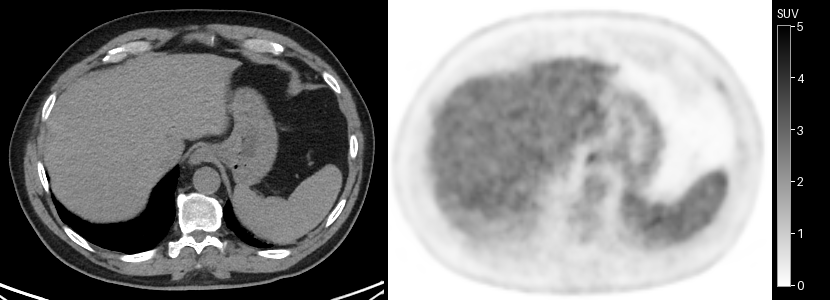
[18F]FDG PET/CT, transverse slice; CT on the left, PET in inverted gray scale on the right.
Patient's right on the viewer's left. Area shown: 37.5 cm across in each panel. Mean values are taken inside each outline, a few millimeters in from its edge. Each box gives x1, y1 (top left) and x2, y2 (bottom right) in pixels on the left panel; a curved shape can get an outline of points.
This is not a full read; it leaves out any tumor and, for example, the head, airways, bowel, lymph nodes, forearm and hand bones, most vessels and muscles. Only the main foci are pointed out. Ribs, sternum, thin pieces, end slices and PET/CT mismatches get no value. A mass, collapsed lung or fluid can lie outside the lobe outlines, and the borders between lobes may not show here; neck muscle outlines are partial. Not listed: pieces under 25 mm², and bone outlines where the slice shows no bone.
Level of the lung bases and upper abdomen.
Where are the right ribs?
At x1=42 y1=95 x2=54 y2=119 and x1=38 y1=164 x2=47 y2=191 and x1=66 y1=230 x2=92 y2=250 and x1=122 y1=251 x2=154 y2=261.
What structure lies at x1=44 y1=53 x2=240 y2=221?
Liver, SUVmean 2.4.
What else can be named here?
Inferior vena cava: x1=161 y1=151 x2=179 y2=167
Left deep back muscles: x1=203 y1=249 x2=263 y2=274; SUVmean 0.6
Vertebra: x1=178 y1=194 x2=220 y2=233 and x1=169 y1=237 x2=223 y2=256; SUVmean 1.4
Spleen: x1=233 y1=164 x2=342 y2=243; SUVmean 2.5
Right lower lobe: outline 173,168 177,168 172,191 174,218 165,235 154,246 140,252 127,254 92,243 64,223 53,201 55,199 70,215 89,224 125,224 144,214 156,185; SUVmean 1.2
Left lower lobe: outline 226,204 241,228 269,246 252,246 241,240 227,226 223,210
Aorta: x1=193 y1=167 x2=220 y2=194; SUVmean 1.8
Left ribs: x1=324 y1=73 x2=340 y2=92 and x1=350 y1=136 x2=356 y2=157 and x1=326 y1=201 x2=344 y2=225 and x1=258 y1=250 x2=288 y2=258
Stomach: x1=215 y1=87 x2=277 y2=184; SUVmean 1.7
Right deep back muscles: x1=143 y1=249 x2=194 y2=273; SUVmean 0.6